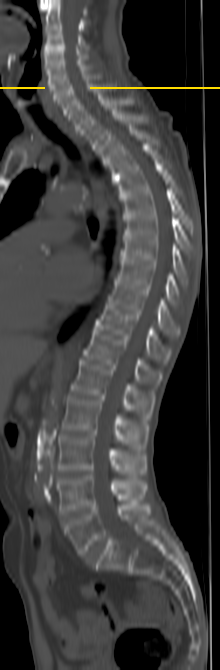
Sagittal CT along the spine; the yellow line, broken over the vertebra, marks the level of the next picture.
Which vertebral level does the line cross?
The slice is at C6.
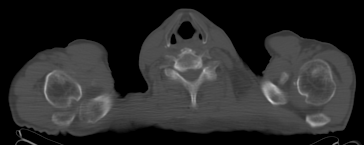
Transverse CT slice, bone window.
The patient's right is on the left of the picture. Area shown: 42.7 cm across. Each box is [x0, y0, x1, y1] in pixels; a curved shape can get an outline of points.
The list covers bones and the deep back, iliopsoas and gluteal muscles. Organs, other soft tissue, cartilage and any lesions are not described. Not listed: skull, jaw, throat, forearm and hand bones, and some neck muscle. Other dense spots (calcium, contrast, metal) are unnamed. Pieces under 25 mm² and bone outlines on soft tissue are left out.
C6 vertebra: [166, 49, 212, 70]. The part of C7 is at outline 214,61 219,62 214,69 216,76 199,85 195,93 196,108 192,108 190,92 181,82 167,76 164,70 173,70 186,81 192,82 201,74 203,68 197,67 200,64 205,67. Left clavicle: [262, 81, 290, 105]. Right clavicle: [81, 94, 110, 121]. The left humerus is at [296, 60, 335, 105]. Right humerus: [44, 69, 81, 109]. Left scapula: [306, 113, 328, 126] and [281, 73, 286, 80]. Right scapula: [53, 104, 80, 125]. Left deep back muscles (part): [199, 90, 217, 110]. Right deep back muscles (part): [163, 89, 184, 110].